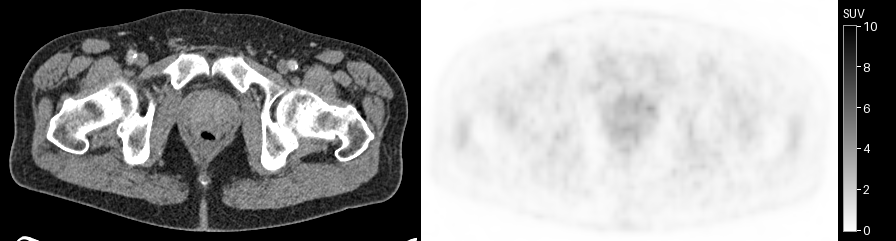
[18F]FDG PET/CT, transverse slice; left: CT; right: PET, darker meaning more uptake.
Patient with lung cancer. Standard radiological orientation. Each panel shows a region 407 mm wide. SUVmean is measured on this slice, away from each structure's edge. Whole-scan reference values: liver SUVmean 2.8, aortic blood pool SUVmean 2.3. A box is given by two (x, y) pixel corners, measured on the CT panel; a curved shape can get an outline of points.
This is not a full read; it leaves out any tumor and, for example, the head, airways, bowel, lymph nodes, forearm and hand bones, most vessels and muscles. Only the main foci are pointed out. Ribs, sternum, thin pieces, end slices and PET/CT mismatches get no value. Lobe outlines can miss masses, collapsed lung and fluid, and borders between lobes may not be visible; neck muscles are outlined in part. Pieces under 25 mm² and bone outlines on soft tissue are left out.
The slice passes through the pelvis.
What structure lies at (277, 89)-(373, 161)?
Left femur, SUVmean about 0.8.
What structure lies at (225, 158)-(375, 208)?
Left gluteus maximus, SUVmean about 0.6.
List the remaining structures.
Right femur: (47, 81)-(137, 153); SUVmean about 0.8
Right ischium: (117, 102)-(153, 164); SUVmean about 1.1
Right femoral vein: (135, 53)-(147, 64)
Left acetabulum, ischium and pubic bone: outline (225, 56) (239, 56) (254, 72) (271, 82) (268, 91) (270, 97) (275, 98) (268, 107) (268, 115) (295, 135) (298, 146) (285, 156) (285, 163) (275, 171) (265, 168) (262, 163) (265, 87) (251, 81) (242, 92) (227, 78) (216, 72) (212, 74) (214, 62); SUVmean about 1.3
Right iliopsoas: (86, 58)-(121, 83); SUVmean about 0.7
Right gluteus maximus: (40, 153)-(182, 203); SUVmean about 0.6
Right femoral artery: (126, 50)-(136, 61)
Left iliopsoas: (303, 65)-(339, 100); SUVmean about 0.7
Left femoral artery: (288, 59)-(298, 69)
Right pubic bone: (166, 53)-(207, 89); SUVmean about 1.6
Left femoral vein: (277, 59)-(288, 74)